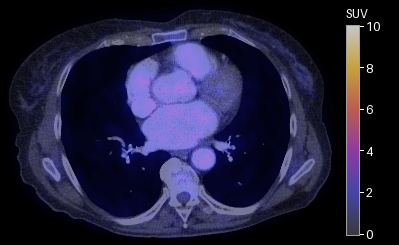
PET/CT with FDG, axial view; PET fused with CT.
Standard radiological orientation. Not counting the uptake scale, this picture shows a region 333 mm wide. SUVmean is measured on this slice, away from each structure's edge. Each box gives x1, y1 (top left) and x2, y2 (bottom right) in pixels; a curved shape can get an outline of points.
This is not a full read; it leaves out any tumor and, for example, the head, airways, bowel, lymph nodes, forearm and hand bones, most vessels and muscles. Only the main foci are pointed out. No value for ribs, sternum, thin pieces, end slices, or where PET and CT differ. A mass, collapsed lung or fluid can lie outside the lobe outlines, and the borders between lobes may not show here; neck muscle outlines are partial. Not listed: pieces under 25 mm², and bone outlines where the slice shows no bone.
Thoracic level.
Outlined structures:
Left lower lobe: x1=204 y1=99 x2=289 y2=206; SUVmean 0.6
Right lower lobe: x1=62 y1=108 x2=169 y2=215; SUVmean 0.6
Right middle lobe: x1=62 y1=44 x2=167 y2=126; SUVmean 0.5
Left upper lobe: outline 210,36 233,37 260,51 277,71 286,94 286,98 254,110 227,133 222,131 241,107 244,74 223,50 202,43; SUVmean 0.5
Myocardium: x1=199 y1=65 x2=243 y2=110; SUVmean 1.4
Left atrium: x1=147 y1=101 x2=213 y2=147; SUVmean 2.3
Right atrium: x1=125 y1=61 x2=155 y2=115; SUVmean 2.2
Right ventricle: x1=167 y1=44 x2=218 y2=78; SUVmean 2.1
Aorta: x1=153 y1=71 x2=192 y2=103 and x1=191 y1=148 x2=215 y2=169; SUVmean 2.4
Left deep back muscles: x1=190 y1=210 x2=221 y2=224; SUVmean 0.7
Right deep back muscles: x1=151 y1=213 x2=180 y2=227; SUVmean 1.0
Left scapula: x1=290 y1=159 x2=313 y2=183
Right scapula: x1=43 y1=158 x2=59 y2=179
Sternum: x1=151 y1=29 x2=187 y2=43
Vertebrae (parts of two levels): x1=161 y1=157 x2=198 y2=204 and x1=176 y1=208 x2=192 y2=221
Right ribs: x1=99 y1=40 x2=109 y2=47 and x1=57 y1=64 x2=70 y2=95 and x1=54 y1=116 x2=61 y2=138 and x1=64 y1=157 x2=81 y2=193 and outline 164,188 168,192 168,197 152,217 138,223 125,224 116,220 133,219 145,213 161,198
Left ribs: x1=228 y1=30 x2=255 y2=46 and x1=282 y1=76 x2=290 y2=96 and x1=290 y1=114 x2=295 y2=135 and x1=279 y1=148 x2=290 y2=181 and outline 200,186 210,198 222,205 231,208 255,207 244,213 218,212 200,197